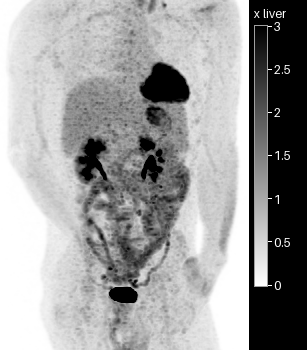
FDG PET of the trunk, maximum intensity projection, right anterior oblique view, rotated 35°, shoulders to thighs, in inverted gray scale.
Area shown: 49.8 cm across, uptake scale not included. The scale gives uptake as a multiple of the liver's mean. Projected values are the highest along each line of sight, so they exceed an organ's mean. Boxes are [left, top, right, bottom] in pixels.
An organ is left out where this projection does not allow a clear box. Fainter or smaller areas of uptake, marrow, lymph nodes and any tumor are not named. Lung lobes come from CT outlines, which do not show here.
| Structure | Location | Uptake |
|---|---|---|
| heart | [115, 53, 190, 109] | peak above the display maximum of 3 x liver |
| liver | [60, 76, 182, 161] | around 1.3 on the scale as projected |
| left kidney | [134, 129, 175, 193] | peak above the display maximum of 3 x liver |
| right kidney | [71, 132, 116, 194] | peak above the display maximum of 3 x liver |
| bladder | [107, 277, 139, 305] | peak above the display maximum of 3 x liver |
There is a focus of increased uptake over the left lobe of the thyroid (up to 1.9 x liver), at [147, 0, 156, 12]. Focal uptake over the right lobe of the thyroid, at [135, 0, 145, 9]: up to 1.8 x liver. A focus of increased uptake lies at the level of the lower neck or upper chest, 16 cm left of the midline, at [199, 5, 214, 12]; up to 1.8 x liver. Focal uptake in the chest, near the midline, at [128, 29, 134, 36]: up to 1.8 x liver.
Further increased uptake at [116, 235, 166, 269], [153, 172, 188, 215], [141, 205, 154, 233], [95, 227, 108, 254], [112, 214, 130, 222] and [119, 271, 137, 281] (highest among them: peak above the display maximum of 3 x liver) lies outside the named organs, though on this projection it may overlap them.